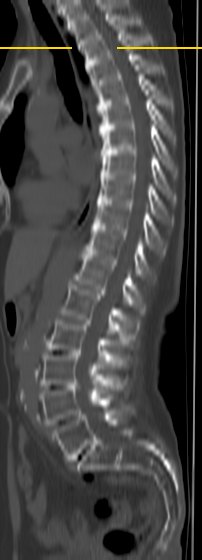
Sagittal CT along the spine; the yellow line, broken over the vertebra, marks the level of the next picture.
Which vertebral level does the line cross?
The line crosses the T3 vertebral body.
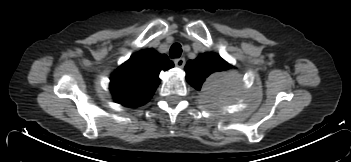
Transverse CT slice, soft-tissue window.
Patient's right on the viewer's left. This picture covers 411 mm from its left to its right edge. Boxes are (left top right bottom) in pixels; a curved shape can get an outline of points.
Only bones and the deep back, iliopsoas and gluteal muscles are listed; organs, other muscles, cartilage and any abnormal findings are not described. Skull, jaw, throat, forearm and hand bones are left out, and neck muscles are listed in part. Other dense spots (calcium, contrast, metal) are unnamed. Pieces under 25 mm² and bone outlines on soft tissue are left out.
Structures:
T3 vertebra: (160 71 186 95) and (158 103 186 122)
Part of T4: (190 110 200 117) and (179 101 186 104)
Left 1st rib: (220 48 234 64)
Left 2nd rib: (243 73 252 87)
Left 3rd rib: (226 104 244 111)
Left 4th rib: (201 110 209 116)
Right 1st rib: (118 54 129 64)
Right 2nd rib: (101 77 109 89)
Right 3rd rib: (109 103 122 110)
Left clavicle: (188 22 213 46)
Right clavicle: (133 21 166 46)
Left scapula: outline 279,92 291,93 292,96 289,100 279,101 272,114 258,126 260,139 252,141 243,131 228,127 234,123 248,125 262,119 270,112
Right scapula: outline 63,76 71,77 72,82 87,95 89,102 107,113 124,116 126,119 99,115 94,120 96,135 85,135 87,124 79,114 76,103 69,97 59,97 55,92 55,87
Left deep back muscles: (177 112 199 131)
Right deep back muscles: (146 110 168 130)